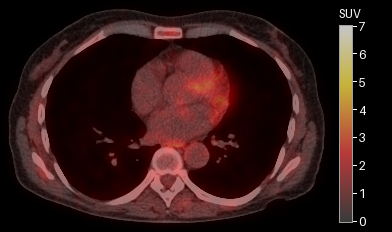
FDG PET/CT, axial view; fused image.
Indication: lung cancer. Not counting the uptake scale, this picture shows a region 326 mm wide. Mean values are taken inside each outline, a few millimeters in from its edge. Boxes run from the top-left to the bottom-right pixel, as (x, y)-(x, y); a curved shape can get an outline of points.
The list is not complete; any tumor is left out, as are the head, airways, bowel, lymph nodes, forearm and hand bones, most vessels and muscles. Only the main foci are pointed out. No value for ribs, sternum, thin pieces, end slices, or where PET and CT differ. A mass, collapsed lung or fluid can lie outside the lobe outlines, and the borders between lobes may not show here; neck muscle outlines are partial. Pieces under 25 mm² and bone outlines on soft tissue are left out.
The slice passes through the chest.
[{"structure": "left lower lobe", "location": "(189, 119)-(287, 197)", "uptake": "SUVmean 0.5"}, {"structure": "right lower lobe", "location": "(46, 96)-(157, 198)", "uptake": "SUVmean 0.5"}, {"structure": "right middle lobe", "location": "(46, 35)-(165, 112)", "uptake": "SUVmean 0.3"}, {"structure": "left upper lobe", "location": "(178, 35)-(291, 129)", "uptake": "SUVmean 0.4"}, {"structure": "myocardium", "location": "(191, 76)-(225, 114)", "uptake": "SUVmean 2.6"}, {"structure": "left atrium", "location": "(149, 105)-(208, 141)", "uptake": "SUVmean 1.3"}, {"structure": "right atrium", "location": "(129, 64)-(162, 114)", "uptake": "SUVmean 1.1"}, {"structure": "left ventricle", "location": "(186, 87)-(197, 103)"}, {"structure": "right ventricle", "location": "(157, 50)-(214, 81)", "uptake": "SUVmean 1.3"}, {"structure": "aorta", "location": "(185, 142)-(208, 169) and (165, 84)-(179, 101)", "uptake": "SUVmean 1.4"}, {"structure": "left deep back muscles", "location": "(172, 195)-(208, 214)", "uptake": "SUVmean 1.3"}, {"structure": "right deep back muscles", "location": "(132, 193)-(164, 212)", "uptake": "SUVmean 1.0"}, {"structure": "left scapula", "location": "(278, 157)-(299, 180)"}, {"structure": "right scapula", "location": "(32, 153)-(52, 178)"}, {"structure": "sternum", "location": "(154, 27)-(181, 38)"}, {"structure": "vertebrae (parts of two levels)", "location": "(152, 176)-(162, 188) and (172, 179)-(182, 188) and (152, 187)-(182, 205)"}, {"structure": "right ribs", "location": "(74, 32)-(104, 54) and (41, 78)-(51, 97) and (38, 105)-(43, 123) and (41, 130)-(48, 152) and (55, 164)-(73, 191) and outline (150, 170) (153, 173) (152, 179) (136, 197) (112, 204) (113, 200) (135, 189) (145, 179)"}, {"structure": "left ribs", "location": "(231, 32)-(257, 46) and (277, 59)-(290, 78) and (292, 96)-(297, 112) and (288, 119)-(293, 141) and (271, 149)-(284, 177) and outline (184, 171) (194, 185) (217, 198) (237, 199) (255, 189) (257, 192) (237, 205) (212, 202) (198, 197) (185, 184) (181, 177)"}]